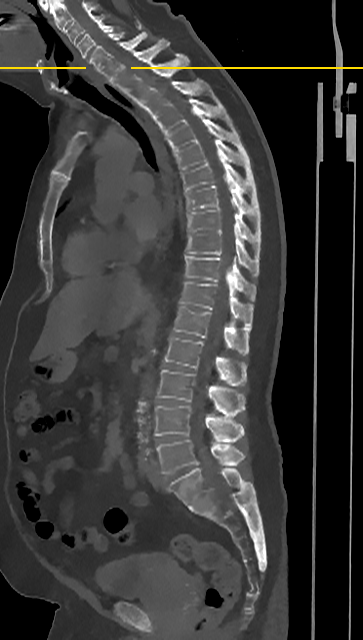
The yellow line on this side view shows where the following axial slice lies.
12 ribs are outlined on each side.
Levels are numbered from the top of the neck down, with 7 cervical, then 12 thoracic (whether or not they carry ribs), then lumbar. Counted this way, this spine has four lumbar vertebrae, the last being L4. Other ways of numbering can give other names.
Level: C6.
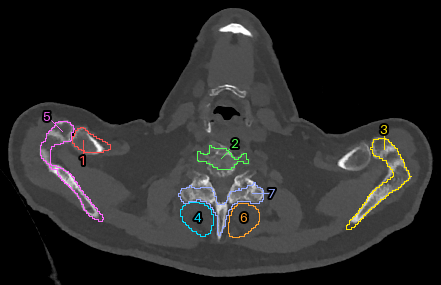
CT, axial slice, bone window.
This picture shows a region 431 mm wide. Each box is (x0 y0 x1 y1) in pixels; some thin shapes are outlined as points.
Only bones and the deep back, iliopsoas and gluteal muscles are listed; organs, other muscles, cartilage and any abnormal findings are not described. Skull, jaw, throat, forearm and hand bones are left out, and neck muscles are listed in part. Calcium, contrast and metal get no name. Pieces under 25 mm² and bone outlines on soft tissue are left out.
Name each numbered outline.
1: right clavicle
2: C6 vertebra
3: left scapula
4: right deep back muscles
5: right scapula
6: left deep back muscles
7: T1 vertebra
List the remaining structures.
Part of C5: (210 142 225 147)
Part of C7: (186 165 255 189)
Left clavicle: (333 144 371 169)